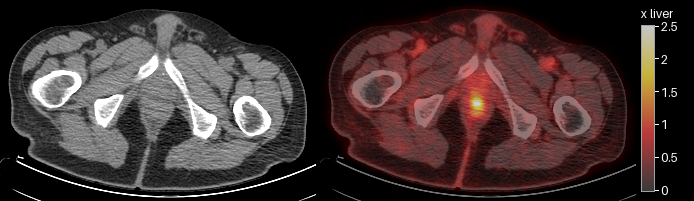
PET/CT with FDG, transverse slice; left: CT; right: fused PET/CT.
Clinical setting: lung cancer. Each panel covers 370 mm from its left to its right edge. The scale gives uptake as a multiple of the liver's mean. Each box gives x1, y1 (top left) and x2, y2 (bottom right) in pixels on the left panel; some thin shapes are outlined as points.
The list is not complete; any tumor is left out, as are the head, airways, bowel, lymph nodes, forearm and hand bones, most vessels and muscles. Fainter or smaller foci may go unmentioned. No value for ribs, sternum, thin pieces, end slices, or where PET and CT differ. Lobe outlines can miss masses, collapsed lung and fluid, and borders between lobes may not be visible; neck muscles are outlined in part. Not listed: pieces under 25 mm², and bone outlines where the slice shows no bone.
Pelvis.
Left gluteus maximus, x1=168 y1=141 x2=256 y2=168, mean uptake 0.3 times the liver's. Right gluteus maximus x1=53 y1=114 x2=126 y2=164: mean uptake 0.3 times the liver's. Left iliopsoas at x1=238 y1=78 x2=252 y2=94. Right iliopsoas, x1=66 y1=54 x2=84 y2=69, mean uptake 0.5 times the liver's. Left ischium and pubic bone, outline 167,58 180,73 190,99 216,118 214,128 206,138 194,133 190,110 164,66, mean uptake 0.3 times the liver's. The right ischium is at x1=94 y1=95 x2=122 y2=126, mean uptake 0.4 times the liver's. Right pubic bone: x1=137 y1=56 x2=157 y2=79. Left femur x1=233 y1=95 x2=271 y2=135: mean uptake 0.2 times the liver's. The right femur is at x1=32 y1=70 x2=81 y2=107, mean uptake 0.2 times the liver's.